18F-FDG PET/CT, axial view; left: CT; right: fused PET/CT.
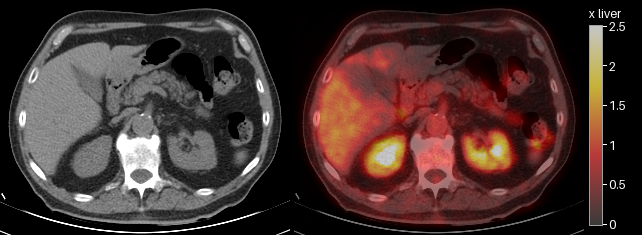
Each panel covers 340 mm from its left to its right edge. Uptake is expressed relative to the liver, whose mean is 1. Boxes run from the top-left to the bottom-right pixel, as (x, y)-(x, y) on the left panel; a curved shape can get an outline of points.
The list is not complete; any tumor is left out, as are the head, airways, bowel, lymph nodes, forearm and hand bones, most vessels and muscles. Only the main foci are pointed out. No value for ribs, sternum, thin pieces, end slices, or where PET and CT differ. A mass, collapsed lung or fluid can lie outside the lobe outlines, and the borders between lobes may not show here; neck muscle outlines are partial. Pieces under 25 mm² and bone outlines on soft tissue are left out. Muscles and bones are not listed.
Abdomen.
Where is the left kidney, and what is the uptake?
At (167, 131)-(216, 169); mean uptake 1.8 times the liver's.
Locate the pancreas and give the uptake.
At (124, 70)-(192, 104); mean uptake 0.4 times the liver's.
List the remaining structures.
Portal and splenic vein: (136, 84)-(166, 96)
Spleen: (236, 152)-(246, 163)
Gallbladder: (74, 68)-(102, 97)
Liver: (26, 42)-(144, 173); here 0.9 times the whole liver's mean
Stomach: (112, 37)-(184, 78); mean uptake 0.1 times the liver's
Right kidney: (72, 136)-(111, 177); above 2.5 times the liver's mean, the top of the scale
Inferior vena cava: (121, 109)-(132, 115)
Aorta: (133, 114)-(153, 135); mean uptake 0.9 times the liver's
On PET there is increased uptake at (180, 153)-(191, 157) and (197, 144)-(208, 156), in or next to the left kidney (brightest of these: peak above 2.5 times the liver's mean, the top of the scale). Increased uptake in or close to the right kidney lies at (79, 143)-(104, 165); peak above 2.5 times the liver's mean, the top of the scale.